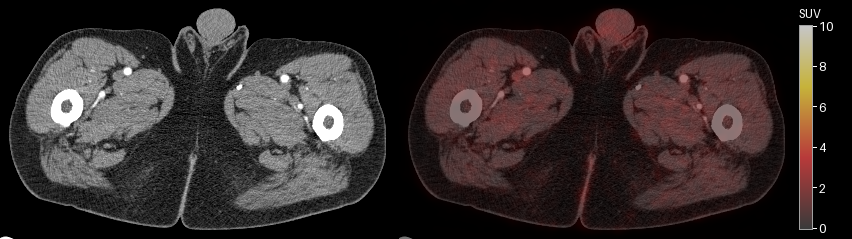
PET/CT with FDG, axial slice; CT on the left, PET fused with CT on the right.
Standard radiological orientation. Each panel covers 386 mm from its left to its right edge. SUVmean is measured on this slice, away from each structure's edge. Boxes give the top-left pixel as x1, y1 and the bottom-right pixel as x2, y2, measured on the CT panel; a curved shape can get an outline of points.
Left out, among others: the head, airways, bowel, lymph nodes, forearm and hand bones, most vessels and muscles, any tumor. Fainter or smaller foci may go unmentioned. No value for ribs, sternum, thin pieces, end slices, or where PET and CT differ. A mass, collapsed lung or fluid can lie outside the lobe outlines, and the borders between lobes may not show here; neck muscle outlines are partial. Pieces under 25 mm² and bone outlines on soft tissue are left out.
Upper thighs.
| Structure | Location | Uptake |
|---|---|---|
| left gluteus maximus | x1=249 y1=155 x2=337 y2=203 | SUVmean 0.9 |
| right gluteus maximus | x1=47 y1=147 x2=105 y2=185 | SUVmean 0.7 |
| left femur | x1=312 y1=104 x2=343 y2=140 | SUVmean 0.7 |
| right femur | x1=51 y1=89 x2=83 y2=126 | SUVmean 0.7 |